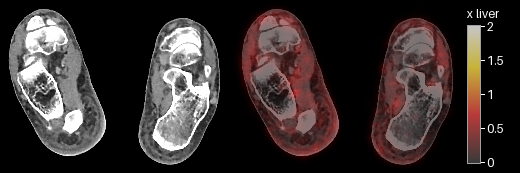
[18F]FDG PET/CT, transverse slice; CT on the left, PET fused with CT on the right.
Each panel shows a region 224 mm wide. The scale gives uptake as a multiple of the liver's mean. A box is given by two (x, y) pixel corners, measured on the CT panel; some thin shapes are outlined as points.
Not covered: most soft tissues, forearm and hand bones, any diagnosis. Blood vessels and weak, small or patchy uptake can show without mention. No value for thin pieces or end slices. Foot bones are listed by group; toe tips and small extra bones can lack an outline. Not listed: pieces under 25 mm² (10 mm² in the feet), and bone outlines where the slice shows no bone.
Ankle or foot level.
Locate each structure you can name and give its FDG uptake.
The left tarsal bones are at (154, 27)-(210, 150), mean uptake 0.1 times the liver's. The right tarsal bones are at (19, 15)-(82, 133), mean uptake 0.1 times the liver's.